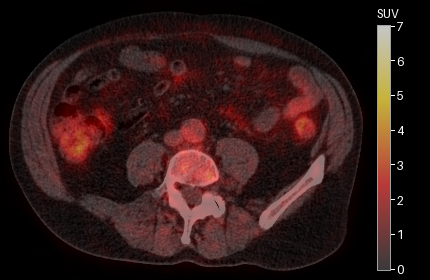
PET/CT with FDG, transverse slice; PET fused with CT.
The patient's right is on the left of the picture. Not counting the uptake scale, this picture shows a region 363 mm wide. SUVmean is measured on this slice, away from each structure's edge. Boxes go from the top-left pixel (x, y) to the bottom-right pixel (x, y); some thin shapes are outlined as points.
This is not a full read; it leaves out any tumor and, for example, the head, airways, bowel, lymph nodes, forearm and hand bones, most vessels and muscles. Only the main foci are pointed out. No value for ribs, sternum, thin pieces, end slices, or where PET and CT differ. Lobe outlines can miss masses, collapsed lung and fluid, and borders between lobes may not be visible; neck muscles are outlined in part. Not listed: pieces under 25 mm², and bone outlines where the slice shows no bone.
Level of the iliac crests.
[{"structure": "aorta", "location": "(182, 118) to (204, 142)", "uptake": "SUVmean 1.8"}, {"structure": "inferior vena cava", "location": "(165, 131) to (182, 145)", "uptake": "SUVmean 1.2"}, {"structure": "left deep back muscles", "location": "(197, 212) to (255, 256)", "uptake": "SUVmean 0.8"}, {"structure": "right deep back muscles", "location": "(115, 203) to (179, 253)", "uptake": "SUVmean 0.8"}, {"structure": "left gluteus medius", "location": "(291, 191) to (313, 214)"}, {"structure": "left psoas", "location": "(219, 138) to (256, 182)", "uptake": "SUVmean 0.7"}, {"structure": "right psoas", "location": "(129, 141) to (162, 182)", "uptake": "SUVmean 0.7"}, {"structure": "left ilium", "location": "outline (322, 154) (324, 170) (318, 184) (311, 185) (297, 196) (270, 227) (260, 228) (262, 212) (290, 191)", "uptake": "SUVmean 1.0"}, {"structure": "vertebrae (parts of two levels)", "location": "(152, 149) to (219, 242) and (214, 197) to (224, 213)", "uptake": "SUVmean 2.0"}]